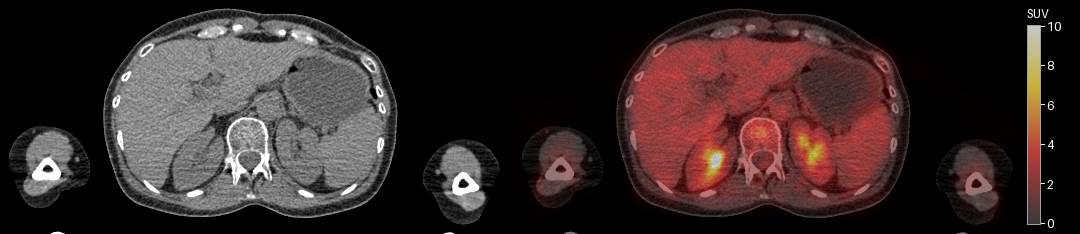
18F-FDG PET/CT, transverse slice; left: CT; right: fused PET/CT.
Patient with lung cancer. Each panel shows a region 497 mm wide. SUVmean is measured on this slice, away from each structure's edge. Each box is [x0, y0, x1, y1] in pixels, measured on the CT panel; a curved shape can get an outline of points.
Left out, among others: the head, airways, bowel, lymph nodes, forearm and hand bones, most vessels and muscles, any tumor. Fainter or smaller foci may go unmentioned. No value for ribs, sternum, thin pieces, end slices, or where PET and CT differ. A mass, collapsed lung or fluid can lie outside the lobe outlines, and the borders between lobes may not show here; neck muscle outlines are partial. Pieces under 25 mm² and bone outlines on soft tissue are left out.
The slice passes through the abdomen.
Left kidney [276, 120, 316, 182]: SUVmean 4.0. The right kidney is at [173, 132, 221, 188], SUVmean 4.6. The liver is at [119, 37, 313, 185], SUVmean 2.5. Spleen [314, 108, 376, 187]: SUVmean 2.5. Stomach, [283, 54, 367, 128], SUVmean 1.0. The aorta is at [256, 94, 282, 119], SUVmean 2.3. The inferior vena cava is at [216, 98, 242, 114], SUVmean 2.2. Portal and splenic vein at [203, 86, 216, 96]. Left deep back muscles, [257, 178, 306, 205], SUVmean 1.1. Right deep back muscles [199, 180, 247, 205]: SUVmean 1.3. Left humerus [453, 172, 478, 195]: SUVmean 1.1. Right humerus [33, 157, 60, 179]: SUVmean 1.1. The vertebra is at [227, 118, 271, 183], SUVmean 3.2. The right ribs are at [140, 43, 153, 56] and [122, 72, 130, 80] and [113, 95, 119, 107] and [117, 131, 122, 148] and [143, 180, 158, 193] and [188, 191, 201, 196]. The left ribs are at [362, 58, 375, 71] and [376, 86, 383, 96] and [379, 103, 384, 113] and [377, 138, 383, 151] and [342, 185, 355, 194] and [299, 191, 313, 196].
Increased uptake in or close to the left kidney lies at [283, 131, 313, 170]; peak SUV 7.9 in this picture. On PET there is increased uptake at [187, 142, 211, 184], in or next to the right kidney (peak above SUV 10, the top of the scale).